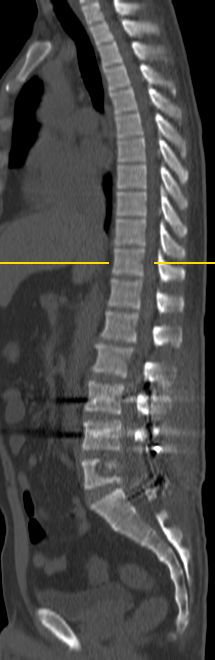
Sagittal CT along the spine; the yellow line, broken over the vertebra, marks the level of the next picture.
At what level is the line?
The slice is at T11.
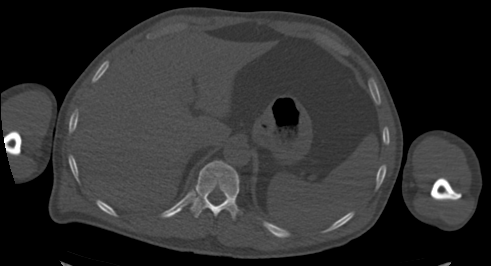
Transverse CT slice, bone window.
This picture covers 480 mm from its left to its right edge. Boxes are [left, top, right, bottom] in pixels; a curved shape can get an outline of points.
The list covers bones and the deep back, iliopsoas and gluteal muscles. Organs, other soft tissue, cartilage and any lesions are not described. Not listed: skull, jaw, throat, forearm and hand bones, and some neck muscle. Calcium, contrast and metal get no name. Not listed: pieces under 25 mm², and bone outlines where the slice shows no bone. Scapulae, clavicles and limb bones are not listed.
[{"structure": "T11 vertebra", "location": "[190, 161, 238, 218]"}, {"structure": "left 7th rib", "location": "[368, 77, 379, 102]"}, {"structure": "left 8th rib", "location": "[383, 126, 388, 142]"}, {"structure": "left 9th rib", "location": "[375, 165, 385, 189]"}, {"structure": "left 10th rib", "location": "[323, 211, 354, 232]"}, {"structure": "left 11th rib", "location": "[262, 221, 290, 236]"}, {"structure": "right 7th rib", "location": "[92, 60, 108, 81]"}, {"structure": "right 8th rib", "location": "[69, 110, 77, 132]"}, {"structure": "right 9th rib", "location": "[69, 154, 79, 182]"}, {"structure": "right 10th rib", "location": "[97, 200, 116, 215]"}, {"structure": "right 11th rib", "location": "[160, 190, 195, 216]"}, {"structure": "left deep back muscles", "location": "[220, 214, 271, 246]"}, {"structure": "right deep back muscles", "location": "[155, 213, 211, 235]"}]